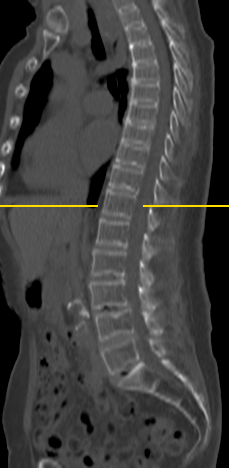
The yellow line on this side view shows where the following axial slice lies.
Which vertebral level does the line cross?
The line crosses the T12 vertebral body.
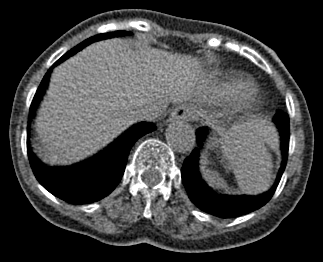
Axial CT, soft-tissue window.
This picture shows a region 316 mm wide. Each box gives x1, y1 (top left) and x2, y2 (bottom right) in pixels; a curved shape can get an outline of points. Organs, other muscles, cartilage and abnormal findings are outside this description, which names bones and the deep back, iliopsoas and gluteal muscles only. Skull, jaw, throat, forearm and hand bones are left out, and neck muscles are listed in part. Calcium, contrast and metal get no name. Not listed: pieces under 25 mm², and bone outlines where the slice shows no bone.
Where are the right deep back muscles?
At x1=93 y1=196 x2=141 y2=229.
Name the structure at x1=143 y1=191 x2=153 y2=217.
Part of T11.
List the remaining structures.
Right 9th rib: x1=22 y1=130 x2=25 y2=153
Left 11th rib: x1=193 y1=211 x2=209 y2=220
Right 11th rib: x1=80 y1=205 x2=98 y2=210
Left 8th rib: x1=290 y1=134 x2=293 y2=153
T12 vertebra: x1=130 y1=139 x2=173 y2=198
Left 7th rib: x1=287 y1=93 x2=293 y2=115
Left 10th rib: x1=228 y1=213 x2=253 y2=226
Right 12th rib: x1=123 y1=168 x2=130 y2=183
Left 9th rib: x1=276 y1=173 x2=286 y2=195
Left 6th rib: x1=243 y1=48 x2=269 y2=70
Left 12th rib: x1=174 y1=171 x2=180 y2=185
Right 7th rib: x1=48 y1=48 x2=65 y2=64
Right 8th rib: x1=26 y1=87 x2=36 y2=106
Left deep back muscles: x1=154 y1=199 x2=195 y2=232
Right 10th rib: x1=39 y1=184 x2=58 y2=203